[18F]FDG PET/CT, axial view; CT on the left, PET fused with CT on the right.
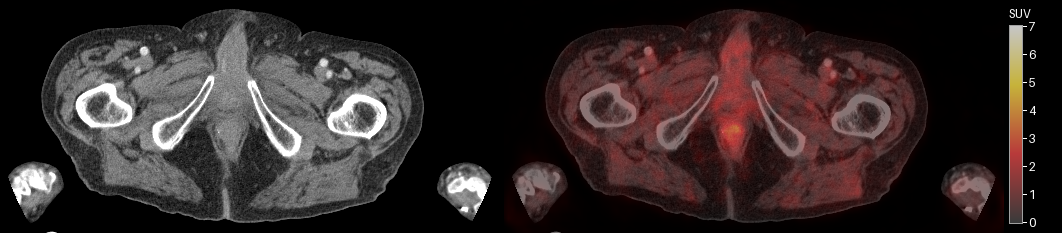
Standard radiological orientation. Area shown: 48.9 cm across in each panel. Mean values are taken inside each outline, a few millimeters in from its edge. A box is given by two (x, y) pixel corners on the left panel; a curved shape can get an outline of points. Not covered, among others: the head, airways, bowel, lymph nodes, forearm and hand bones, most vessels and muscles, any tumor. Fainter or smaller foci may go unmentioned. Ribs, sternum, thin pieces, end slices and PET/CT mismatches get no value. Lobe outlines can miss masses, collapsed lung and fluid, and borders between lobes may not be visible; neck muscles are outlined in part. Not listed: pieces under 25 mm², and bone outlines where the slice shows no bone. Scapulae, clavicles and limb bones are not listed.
Pelvic level.
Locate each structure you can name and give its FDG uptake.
Left gluteus maximus, (257, 150)-(367, 207), SUVmean 0.8. Right gluteus maximus, (95, 142)-(199, 199), SUVmean 0.7. The left hip bone is at outline (249, 79) (256, 83) (270, 112) (301, 137) (293, 155) (278, 152) (269, 139) (249, 92), SUVmean 0.5. Right hip bone, outline (208, 76) (213, 76) (213, 86) (187, 123) (181, 139) (171, 149) (161, 149) (152, 135) (155, 123) (181, 113) (198, 95), SUVmean 0.5.